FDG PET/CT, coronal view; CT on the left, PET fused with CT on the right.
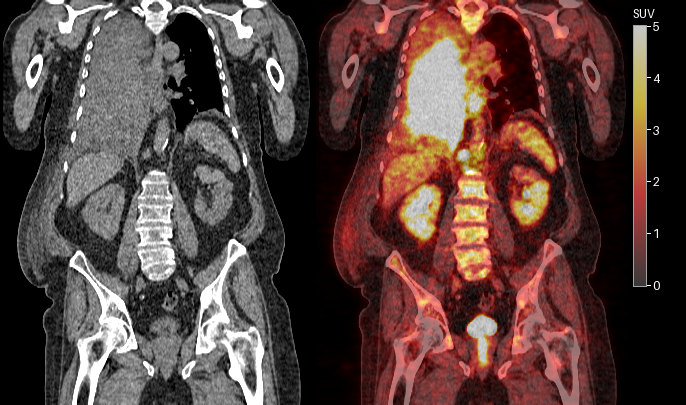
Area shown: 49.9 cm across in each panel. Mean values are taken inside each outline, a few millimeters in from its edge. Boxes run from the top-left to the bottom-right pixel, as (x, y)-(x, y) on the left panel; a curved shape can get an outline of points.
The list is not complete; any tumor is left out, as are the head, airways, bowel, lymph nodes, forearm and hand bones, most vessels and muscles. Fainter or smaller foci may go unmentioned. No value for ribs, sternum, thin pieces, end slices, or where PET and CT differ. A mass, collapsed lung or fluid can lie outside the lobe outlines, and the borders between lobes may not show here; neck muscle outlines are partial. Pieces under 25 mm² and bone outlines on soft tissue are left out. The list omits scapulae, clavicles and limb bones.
The plane lies in the back part of the trunk.
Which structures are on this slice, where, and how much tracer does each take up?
Outlined structures:
Left kidney: (193, 165)-(231, 224); SUVmean 3.5, above the liver
Right kidney: (82, 184)-(123, 239); above SUV 5, the top of the scale
Liver: (66, 152)-(123, 205); SUVmean 2.5
Left lower lobe: (171, 67)-(222, 130); SUVmean 0.6, well below the liver
Left upper lobe: (166, 13)-(213, 76); SUVmean 0.6, well below the liver
Spleen: (183, 122)-(239, 171); SUVmean 2.8, similar to the liver
Aorta: (153, 118)-(170, 155) and (162, 41)-(178, 61); SUVmean 2.2, similar to the liver
Left iliac or femoral vein: (176, 277)-(187, 290)
Right iliac or femoral vein: (136, 277)-(142, 290)
Pulmonary artery: (171, 64)-(182, 74); SUVmean 2.0, below the liver
Left deep back muscles: (169, 0)-(173, 1)
Left gluteus medius: (230, 255)-(260, 321); SUVmean 0.9
Right gluteus medius: (65, 272)-(84, 335); SUVmean 0.9
Left gluteus minimus: outline (224, 279) (229, 281) (229, 303) (234, 307) (241, 323) (236, 323) (230, 318) (222, 301) (221, 285); SUVmean 0.8
Right gluteus minimus: (82, 277)-(100, 329); SUVmean 1.1
Left psoas: (171, 184)-(195, 254); SUVmean 1.0
Left iliacus: (196, 257)-(223, 288); SUVmean 1.0
Right psoas: (117, 197)-(137, 271); SUVmean 1.0
Right iliopsoas: (94, 270)-(126, 295); SUVmean 1.0
Left hip bone: outline (230, 240) (237, 240) (239, 244) (242, 244) (245, 247) (245, 254) (231, 264) (221, 285) (221, 305) (228, 317) (228, 321) (214, 325) (209, 330) (209, 335) (215, 341) (214, 348) (196, 353) (201, 294) (221, 273) (229, 256) and (182, 360)-(193, 378); SUVmean 1.5
Right hip bone: outline (76, 251) (82, 253) (90, 273) (107, 289) (114, 292) (125, 306) (132, 335) (134, 336) (135, 348) (124, 350) (126, 336) (120, 327) (112, 323) (107, 325) (100, 323) (99, 317) (102, 307) (93, 285) (82, 273) (69, 265) (69, 261) and (143, 362)-(153, 376); SUVmean 1.8
Sacrum: (149, 268)-(172, 278); SUVmean 3.1
Vertebrae (parts of 8 levels): (140, 0)-(153, 5) and (157, 0)-(170, 5) and (141, 6)-(170, 25) and (151, 28)-(160, 33) and (149, 171)-(163, 173) and (138, 180)-(171, 198) and (136, 204)-(171, 222) and (135, 227)-(171, 245) and (138, 247)-(174, 269); SUVmean 3.6 outside the focus
Right ribs: (132, 6)-(142, 16) and (105, 9)-(116, 20) and (93, 26)-(98, 35) and (87, 41)-(91, 50) and (85, 54)-(89, 63) and (82, 69)-(86, 78) and (80, 84)-(84, 96) and (77, 107)-(81, 119) and (71, 131)-(75, 141) and (65, 161)-(67, 171)
Left ribs: (175, 6)-(199, 16) and (208, 28)-(213, 38) and (214, 45)-(217, 53) and (216, 60)-(220, 66) and (219, 71)-(224, 80) and (222, 86)-(227, 96) and (225, 105)-(229, 117) and (232, 127)-(237, 138) and (243, 154)-(246, 166)
Increased uptake in or close to the left kidney lies at (201, 204)-(221, 218) and (207, 184)-(229, 203); highest among them: peak above SUV 5, the top of the scale. Increased uptake in or close to the right kidney lies at (87, 186)-(120, 237); peak above SUV 5, the top of the scale.
Increased uptake in the chest, right of the midline covers (87, 37)-(168, 151) (peak above SUV 5, the top of the scale). There is a focus of increased uptake at the edge of the spine (peak above SUV 5, the top of the scale), at (147, 165)-(159, 173). At the edge of a vertebra, degenerative change or muscle can take up FDG; infection, inflammation or a tumor can look the same.
Further areas of uptake in the abdomen or pelvis: (151, 315)-(180, 363) and (141, 150)-(153, 160); highest among them: peak above SUV 5, the top of the scale.